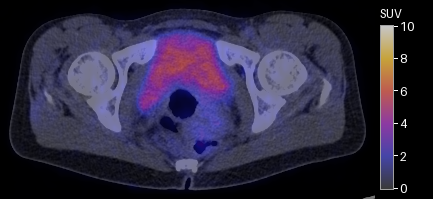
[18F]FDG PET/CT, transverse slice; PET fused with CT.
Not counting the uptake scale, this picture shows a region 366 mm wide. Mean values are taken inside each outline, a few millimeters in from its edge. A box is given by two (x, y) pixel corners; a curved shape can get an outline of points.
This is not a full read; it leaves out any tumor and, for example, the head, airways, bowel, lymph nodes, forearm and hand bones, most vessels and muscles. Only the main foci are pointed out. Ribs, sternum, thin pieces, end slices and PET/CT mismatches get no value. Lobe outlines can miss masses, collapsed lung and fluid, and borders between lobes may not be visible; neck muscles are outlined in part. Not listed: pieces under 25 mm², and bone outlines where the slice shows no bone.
The slice passes through the pelvis.
| Structure | Location | Uptake |
|---|---|---|
| urinary bladder | (149, 35)-(226, 94) | peak SUV 5.8 in this picture |
| left femoral artery | (248, 27)-(255, 34) | - |
| right femoral artery | (116, 29)-(122, 35) | - |
| left femoral vein | (239, 29)-(250, 40) | - |
| right femoral vein | (122, 32)-(132, 40) | - |
| left gluteus maximus | outline (336, 104) (341, 109) (342, 123) (335, 137) (263, 155) (239, 165) (214, 168) (213, 159) (222, 150) (250, 143) (303, 116) | SUVmean 0.4 |
| right gluteus maximus | outline (36, 109) (61, 116) (99, 135) (153, 150) (161, 156) (164, 166) (156, 169) (113, 155) (46, 145) (37, 137) (32, 125) | SUVmean 0.5 |
| right gluteus medius | (29, 62)-(50, 106) | SUVmean 0.7 |
| right gluteus minimus | (48, 79)-(58, 95) | - |
| left iliopsoas | (256, 21)-(292, 49) | SUVmean 0.5 |
| right iliopsoas | (79, 21)-(116, 46) | SUVmean 0.6 |
| left acetabulum, superior pubic ramus and ischium | outline (219, 39) (258, 53) (258, 61) (253, 67) (253, 83) (257, 89) (264, 87) (279, 93) (284, 99) (272, 123) (261, 131) (253, 131) (254, 106) (246, 86) (245, 70) (238, 63) (228, 65) (219, 57) (214, 46) | SUVmean 1.1 |
| right acetabulum, superior pubic ramus and ischium | outline (149, 39) (156, 39) (155, 54) (144, 63) (134, 63) (127, 69) (118, 104) (119, 131) (106, 128) (88, 99) (115, 89) (119, 83) (114, 53) | SUVmean 1.1 |
| coccyx or lowest sacrum | (176, 159)-(198, 171) | - |
| left femur | (257, 50)-(308, 96) and (319, 78)-(331, 106) | SUVmean 0.7 |
| right femur | (67, 51)-(114, 97) and (46, 93)-(51, 102) | SUVmean 0.7 |
On PET there is increased uptake at (143, 92)-(156, 106) and (150, 40)-(226, 91), in or next to the urinary bladder (brightest of these: peak SUV 5.8 in this picture).